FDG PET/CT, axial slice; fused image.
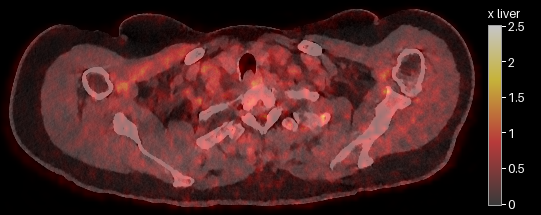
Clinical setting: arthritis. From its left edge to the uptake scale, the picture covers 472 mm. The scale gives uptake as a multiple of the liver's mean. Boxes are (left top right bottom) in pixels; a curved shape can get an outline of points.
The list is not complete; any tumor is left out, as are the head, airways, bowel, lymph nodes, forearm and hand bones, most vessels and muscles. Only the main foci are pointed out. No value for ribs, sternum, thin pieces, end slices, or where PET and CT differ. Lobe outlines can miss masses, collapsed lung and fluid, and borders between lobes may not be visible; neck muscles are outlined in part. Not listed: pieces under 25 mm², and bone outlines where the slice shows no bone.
Level of the thoracic inlet.
Structures:
- Left thyroid lobe: (244 44 267 63)
- Right thyroid lobe: (220 48 243 73); mean uptake 0.7 times the liver's
- Left deep back muscles: (269 127 294 157); mean uptake 0.4 times the liver's
- Right deep back muscles: (230 130 260 161); mean uptake 0.6 times the liver's
- Left clavicle: (296 40 319 54)
- Right clavicle: (185 46 206 63)
- Left humerus: (394 48 425 94); mean uptake 0.4 times the liver's
- Right humerus: (81 66 112 97); mean uptake 0.4 times the liver's
- Left scapula: outline 391,86 410,95 410,103 393,115 384,133 368,149 367,156 372,162 359,168 355,159 348,159 333,168 331,164 343,150 371,128 377,107; mean uptake 0.6 times the liver's
- Right scapula: outline 118,115 135,126 147,154 192,182 177,186 171,173 144,156 133,140 116,134; mean uptake 0.4 times the liver's
- Vertebrae (parts of two levels): (244 86 275 110) and (268 111 279 119) and (244 115 253 120) and (268 117 276 125) and (280 118 296 131) and (245 120 255 126) and (230 123 247 139); mean uptake 0.8 times the liver's
- Right ribs: (199 98 239 118) and (198 121 233 148)
- Left ribs: (273 89 319 101) and (294 112 329 126)